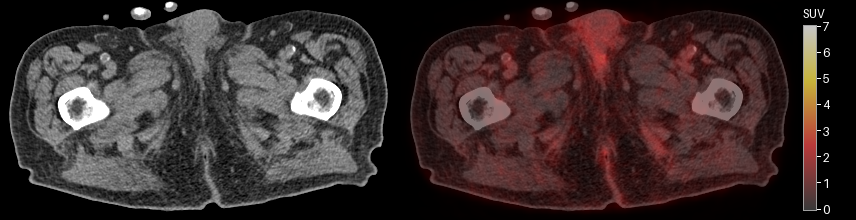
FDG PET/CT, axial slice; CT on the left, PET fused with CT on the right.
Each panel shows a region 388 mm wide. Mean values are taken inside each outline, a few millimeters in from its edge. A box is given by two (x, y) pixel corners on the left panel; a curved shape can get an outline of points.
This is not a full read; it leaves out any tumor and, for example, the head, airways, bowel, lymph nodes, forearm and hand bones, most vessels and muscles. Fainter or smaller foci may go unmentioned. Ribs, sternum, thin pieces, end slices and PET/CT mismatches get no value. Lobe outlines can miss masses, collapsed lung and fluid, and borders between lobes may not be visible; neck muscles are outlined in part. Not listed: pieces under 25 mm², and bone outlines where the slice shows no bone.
Upper thighs.
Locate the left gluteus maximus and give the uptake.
At (266, 135)-(347, 180); SUVmean 0.8.
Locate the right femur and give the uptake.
At (58, 87)-(108, 129); SUVmean 0.5.
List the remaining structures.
Right gluteus maximus: (63, 149)-(156, 189); SUVmean 0.8
Left femur: (291, 78)-(341, 120); SUVmean 0.6